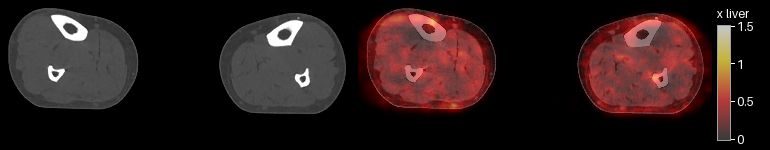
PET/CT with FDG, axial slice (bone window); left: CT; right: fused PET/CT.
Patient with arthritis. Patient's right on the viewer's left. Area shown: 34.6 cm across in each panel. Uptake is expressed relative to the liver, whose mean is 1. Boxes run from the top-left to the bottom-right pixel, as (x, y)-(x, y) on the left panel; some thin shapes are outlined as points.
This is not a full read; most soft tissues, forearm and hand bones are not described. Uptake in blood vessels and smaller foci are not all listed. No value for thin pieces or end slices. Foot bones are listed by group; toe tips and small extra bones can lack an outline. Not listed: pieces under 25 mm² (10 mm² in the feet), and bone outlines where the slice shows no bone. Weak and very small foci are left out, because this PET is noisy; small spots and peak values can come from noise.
The slice passes through the lower legs.
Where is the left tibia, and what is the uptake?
At (267, 19)-(303, 47); about 0.2 x liver.
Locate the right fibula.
At (47, 65)-(65, 81).
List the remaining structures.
Left fibula: (295, 68)-(311, 86)
Right tibia: (51, 13)-(88, 41); about 0.4 x liver